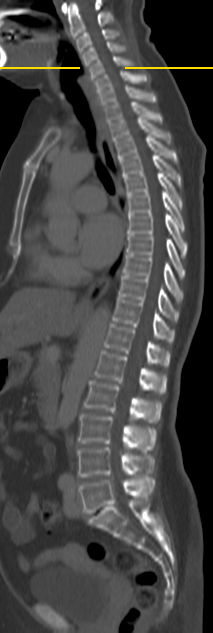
Sagittal CT along the spine; the yellow line, broken over the vertebra, marks the level of the next picture.
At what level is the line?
The line crosses the C5 vertebral body.
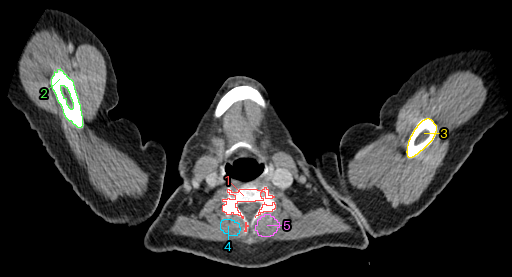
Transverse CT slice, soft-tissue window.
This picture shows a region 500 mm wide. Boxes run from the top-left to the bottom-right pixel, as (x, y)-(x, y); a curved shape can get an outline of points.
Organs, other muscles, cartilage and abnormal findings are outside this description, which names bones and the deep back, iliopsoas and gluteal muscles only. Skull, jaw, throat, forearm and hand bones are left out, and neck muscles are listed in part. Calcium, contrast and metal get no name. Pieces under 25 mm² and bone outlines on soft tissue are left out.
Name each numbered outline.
1: C5 vertebra
2: right humerus
3: left humerus
4: right deep back muscles (part)
5: left deep back muscles (part)